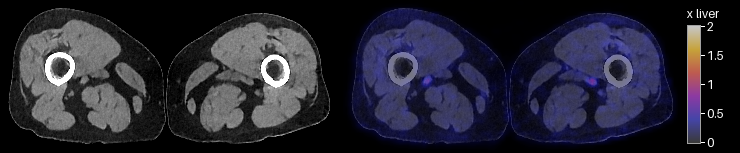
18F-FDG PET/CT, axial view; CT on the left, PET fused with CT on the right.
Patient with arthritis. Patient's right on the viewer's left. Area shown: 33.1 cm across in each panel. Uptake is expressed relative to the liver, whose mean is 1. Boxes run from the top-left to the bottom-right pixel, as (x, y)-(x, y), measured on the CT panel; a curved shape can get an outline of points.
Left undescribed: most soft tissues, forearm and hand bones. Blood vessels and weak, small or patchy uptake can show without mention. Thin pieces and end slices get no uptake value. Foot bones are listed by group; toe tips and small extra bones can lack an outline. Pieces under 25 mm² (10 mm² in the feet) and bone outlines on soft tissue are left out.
Thighs.
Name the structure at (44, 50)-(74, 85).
Right femur, mean uptake 0.1 times the liver's.
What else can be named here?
Left femur: (261, 53)-(289, 86); mean uptake 0.1 times the liver's